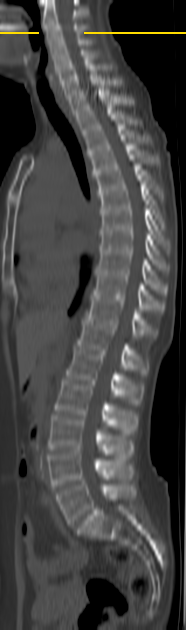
Sagittal CT along the spine; the yellow line, broken over the vertebra, marks the level of the next picture.
The line crosses the C3 vertebral body.
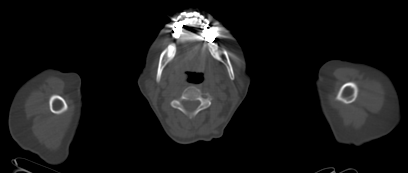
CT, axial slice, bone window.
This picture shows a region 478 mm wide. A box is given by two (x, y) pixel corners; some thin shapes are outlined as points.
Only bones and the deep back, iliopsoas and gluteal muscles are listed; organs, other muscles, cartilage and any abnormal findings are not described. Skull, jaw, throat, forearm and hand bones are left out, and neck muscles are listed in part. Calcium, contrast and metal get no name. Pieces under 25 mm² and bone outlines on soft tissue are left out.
[{"structure": "C3 vertebra", "location": "(172, 86)-(211, 118)"}, {"structure": "part of C4", "location": "(171, 100)-(177, 104)"}, {"structure": "left humerus", "location": "(336, 82)-(358, 103)"}, {"structure": "right humerus", "location": "(49, 94)-(67, 114)"}]